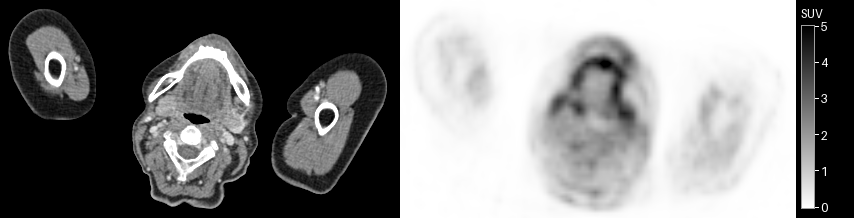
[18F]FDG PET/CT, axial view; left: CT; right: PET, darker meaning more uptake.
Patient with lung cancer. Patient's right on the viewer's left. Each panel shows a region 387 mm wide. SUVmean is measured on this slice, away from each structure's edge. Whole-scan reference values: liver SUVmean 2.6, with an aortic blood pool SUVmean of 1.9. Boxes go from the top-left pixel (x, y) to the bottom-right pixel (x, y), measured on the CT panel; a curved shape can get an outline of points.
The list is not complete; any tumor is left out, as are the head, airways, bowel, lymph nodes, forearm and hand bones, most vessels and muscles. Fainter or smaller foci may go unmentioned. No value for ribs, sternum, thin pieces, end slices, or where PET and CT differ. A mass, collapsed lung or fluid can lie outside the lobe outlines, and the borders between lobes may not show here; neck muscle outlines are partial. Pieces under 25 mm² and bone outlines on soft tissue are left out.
Level of the upper cervical spine.
| Structure | Location | Uptake |
|---|---|---|
| left humerus | (315, 102) to (337, 135) | SUVmean about 0.6 |
| right humerus | (44, 52) to (65, 87) | SUVmean about 0.5 |
| cervical vertebra | (181, 126) to (200, 144) and outline (167, 131) (169, 139) (174, 142) (175, 151) (184, 160) (195, 159) (207, 148) (214, 154) (192, 168) (183, 181) (164, 145) and (212, 142) to (217, 148) | SUVmean about 1.9 |
Increased uptake at the level of the upper neck, left of the midline, in front of the spine covers (182, 57) to (232, 120) (peak over SUV 5, where the scale ends). There is a focus of increased uptake at the level of the upper neck, right of the midline, in front of the spine (peak SUV 4.1 in this picture), at (174, 104) to (182, 112). There is a focus of increased uptake at the level of the upper neck, over 4 cm in front of the spine (peak SUV 3.9 in this picture), at (174, 70) to (181, 85). Focal uptake at the level of the upper neck, right of the midline, in front of the spine, at (156, 100) to (162, 106): peak SUV 3.7 in this picture.